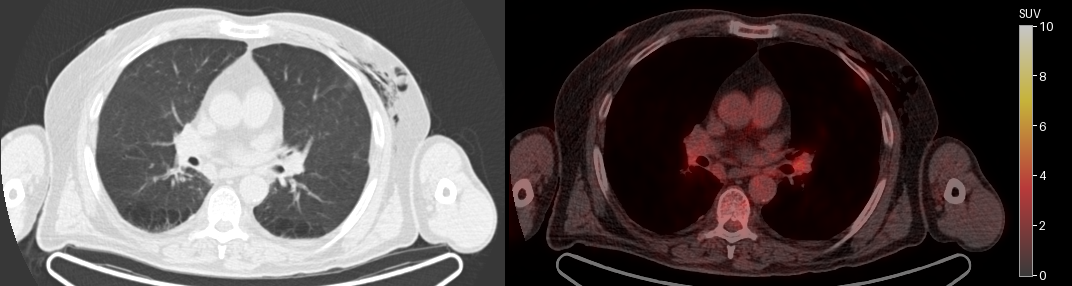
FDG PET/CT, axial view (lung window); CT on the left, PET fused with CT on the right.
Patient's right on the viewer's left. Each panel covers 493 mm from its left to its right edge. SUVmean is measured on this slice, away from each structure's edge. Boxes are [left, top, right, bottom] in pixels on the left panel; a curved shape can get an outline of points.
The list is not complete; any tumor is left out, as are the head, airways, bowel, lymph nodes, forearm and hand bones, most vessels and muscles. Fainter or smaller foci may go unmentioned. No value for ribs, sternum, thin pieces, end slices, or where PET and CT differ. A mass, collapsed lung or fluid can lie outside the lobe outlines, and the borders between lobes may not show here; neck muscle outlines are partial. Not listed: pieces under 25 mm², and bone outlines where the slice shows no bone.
The slice passes through the chest.
The lower lobe of the left lung is at [254, 157, 368, 241], mean SUV 0.4. Lower lobe of the right lung, [95, 145, 210, 233], mean SUV 0.4. The middle lobe of the right lung is at [106, 110, 174, 153], mean SUV 0.3. The upper lobe of the left lung is at [252, 43, 371, 164], mean SUV 0.3. The upper lobe of the right lung is at [97, 37, 247, 147], mean SUV 0.3. The left atrium is at [232, 148, 243, 158]. Aorta, [209, 93, 240, 126] and [240, 174, 268, 203], mean SUV 1.7. Pulmonary artery [244, 91, 271, 126] and [178, 139, 213, 156] and [289, 159, 302, 173]: mean SUV 1.7. Left paraspinal muscles, [228, 241, 273, 263], mean SUV 0.8. The right paraspinal muscles are at [169, 239, 216, 260], mean SUV 0.8. Left humerus [435, 178, 455, 203]: mean SUV 0.6. Right humerus, [4, 178, 23, 207], mean SUV 1.1. Sternum at [225, 22, 262, 37]. Vertebrae (parts of two levels) [189, 188, 250, 241] and [218, 245, 225, 256]: mean SUV 2.0. Right ribs: [120, 39, 156, 66] and [91, 94, 102, 119] and [86, 150, 99, 199]. Left ribs at [331, 54, 359, 83] and [374, 113, 384, 147] and outline 374,180 373,192 350,229 321,249 341,232 346,220.